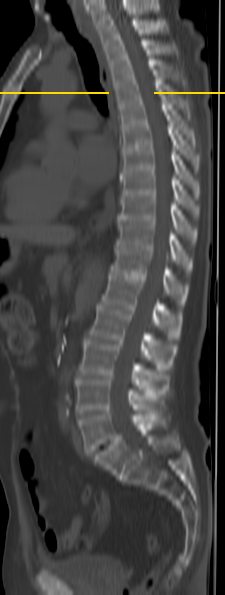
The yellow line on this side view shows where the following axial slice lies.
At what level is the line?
Level: T5.
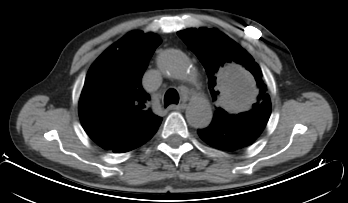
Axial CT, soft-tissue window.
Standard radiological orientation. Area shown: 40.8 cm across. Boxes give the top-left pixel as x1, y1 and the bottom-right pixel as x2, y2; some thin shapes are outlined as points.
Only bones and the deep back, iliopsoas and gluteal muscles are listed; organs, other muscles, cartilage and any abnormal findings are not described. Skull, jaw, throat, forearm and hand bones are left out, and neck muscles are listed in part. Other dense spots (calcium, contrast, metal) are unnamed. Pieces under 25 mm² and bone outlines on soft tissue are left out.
[{"structure": "T5 vertebra", "location": "x1=162 y1=113 x2=188 y2=137 and outline 162,143 172,149 188,144 192,148 184,152 176,164 166,153 158,149 157,147"}, {"structure": "left 3rd rib", "location": "x1=262 y1=67 x2=275 y2=92"}, {"structure": "left 4th rib", "location": "x1=267 y1=114 x2=278 y2=133"}, {"structure": "left 5th rib", "location": "x1=247 y1=141 x2=264 y2=156"}, {"structure": "left 6th rib", "location": "x1=190 y1=135 x2=206 y2=152"}, {"structure": "right 3rd rib", "location": "x1=73 y1=75 x2=83 y2=103"}, {"structure": "right 4th rib", "location": "x1=75 y1=124 x2=87 y2=146"}, {"structure": "right 5th rib", "location": "x1=106 y1=153 x2=129 y2=162"}, {"structure": "sternum", "location": "x1=156 y1=16 x2=185 y2=31"}, {"structure": "left scapula", "location": "outline 296,124 300,124 306,128 303,132 294,134 289,145 285,149 272,156 257,161 251,172 242,170 233,171 233,169 236,167 251,164 261,158 275,154 283,149 288,144 293,128"}, {"structure": "right scapula", "location": "outline 52,130 56,131 64,150 91,163 116,167 120,172 115,171 102,175 96,165 66,153 61,149 57,140 49,140 45,137 45,134"}, {"structure": "left deep back muscles", "location": "x1=181 y1=153 x2=207 y2=172"}, {"structure": "right deep back muscles", "location": "x1=144 y1=155 x2=172 y2=172"}]